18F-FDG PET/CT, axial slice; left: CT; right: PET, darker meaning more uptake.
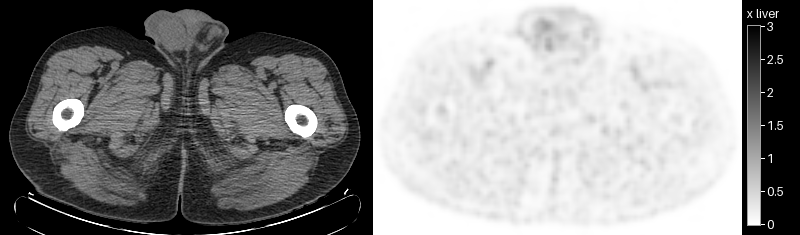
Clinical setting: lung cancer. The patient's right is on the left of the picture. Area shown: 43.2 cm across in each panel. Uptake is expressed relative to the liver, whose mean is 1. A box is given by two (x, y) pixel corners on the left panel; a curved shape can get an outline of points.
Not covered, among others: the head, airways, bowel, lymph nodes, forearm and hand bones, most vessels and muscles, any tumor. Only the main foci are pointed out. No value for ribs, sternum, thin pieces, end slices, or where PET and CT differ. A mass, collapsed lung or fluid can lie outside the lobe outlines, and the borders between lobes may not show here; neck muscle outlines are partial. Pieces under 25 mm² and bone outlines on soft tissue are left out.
Upper thighs.
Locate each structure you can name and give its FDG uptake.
Outlined structures:
- Left gluteus maximus: (218, 146)-(314, 206); mean uptake 0.2 times the liver's
- Right gluteus maximus: (55, 144)-(137, 201); mean uptake 0.3 times the liver's
- Left femur: (285, 105)-(317, 137); mean uptake 0.2 times the liver's
- Right femur: (52, 99)-(83, 130); mean uptake 0.3 times the liver's